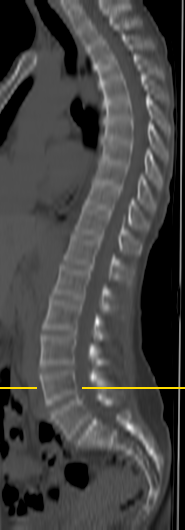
Sagittal CT along the spine; the yellow line, broken over the vertebra, marks the level of the next picture.
Level: L4.
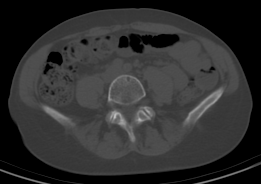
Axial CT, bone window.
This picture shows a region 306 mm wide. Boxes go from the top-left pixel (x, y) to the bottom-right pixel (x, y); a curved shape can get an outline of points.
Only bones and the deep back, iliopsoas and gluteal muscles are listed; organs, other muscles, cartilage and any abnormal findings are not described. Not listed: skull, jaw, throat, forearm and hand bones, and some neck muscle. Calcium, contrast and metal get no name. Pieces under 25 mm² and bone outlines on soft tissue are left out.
[{"structure": "L4", "location": "(108, 75) to (144, 104) and outline (114, 112) (120, 113) (131, 127) (134, 140) (130, 139) (126, 130) (119, 124) (111, 121) and (135, 110) to (149, 123)"}, {"structure": "part of L5", "location": "(143, 107) to (154, 116) and (106, 112) to (113, 121)"}, {"structure": "left iliac bone", "location": "outline (220, 88) (222, 93) (218, 99) (194, 122) (185, 123) (189, 113)"}, {"structure": "right iliac bone", "location": "(43, 106) to (69, 124)"}, {"structure": "left paraspinal muscles", "location": "(138, 122) to (181, 154)"}, {"structure": "right paraspinal muscles", "location": "(75, 121) to (127, 157)"}, {"structure": "left psoas muscle", "location": "(144, 69) to (171, 102)"}, {"structure": "right psoas muscle", "location": "(77, 76) to (103, 107)"}]